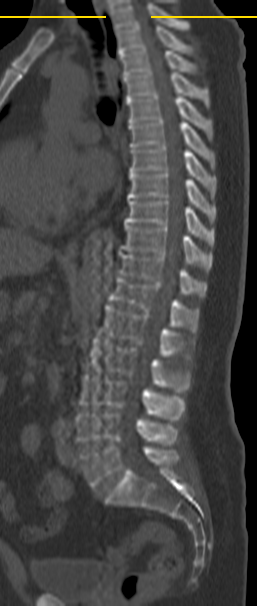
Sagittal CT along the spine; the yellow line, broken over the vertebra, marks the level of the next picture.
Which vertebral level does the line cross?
The line runs through the body of T1.
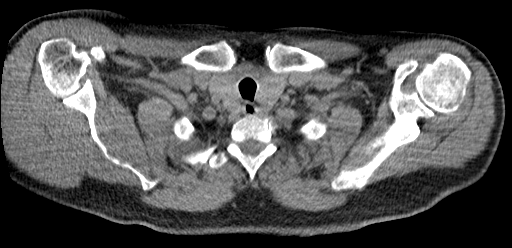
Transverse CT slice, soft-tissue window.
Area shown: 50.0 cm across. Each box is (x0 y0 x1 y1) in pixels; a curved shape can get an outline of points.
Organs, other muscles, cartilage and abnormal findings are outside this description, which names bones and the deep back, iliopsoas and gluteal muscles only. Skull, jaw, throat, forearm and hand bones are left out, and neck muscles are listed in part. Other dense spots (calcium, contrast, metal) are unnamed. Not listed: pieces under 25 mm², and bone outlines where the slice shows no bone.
| Structure | Location |
|---|---|
| T1 vertebra | (231 114 270 141) and outline 229,145 254,158 269,145 276,149 263,159 251,177 248,168 229,152 |
| part of T2 | (209 153 225 166) |
| left 1st rib | (300 121 323 138) |
| right 1st rib | (175 119 194 138) |
| right 2nd rib | (189 150 211 161) |
| left clavicle | (267 45 325 71) |
| right clavicle | (181 44 233 70) |
| left humerus | (416 54 469 112) |
| right humerus | (38 38 89 97) |
| left scapula | outline 410,61 415,62 416,67 405,77 402,88 415,91 433,114 420,116 416,120 419,135 395,150 362,185 335,187 333,182 343,168 366,163 367,156 373,156 378,150 372,144 351,164 347,162 378,130 383,132 393,122 389,100 394,77 398,68 |
| right scapula | outline 87,79 92,85 96,99 94,120 99,139 114,159 130,165 147,179 154,181 151,186 145,188 138,175 127,166 120,166 114,161 110,162 100,149 101,146 93,138 87,117 80,110 68,106 63,101 65,97 76,92 and (91 47 105 61) |
| left deep back muscles | (260 156 296 189) |
| right deep back muscles | (206 161 243 189) |